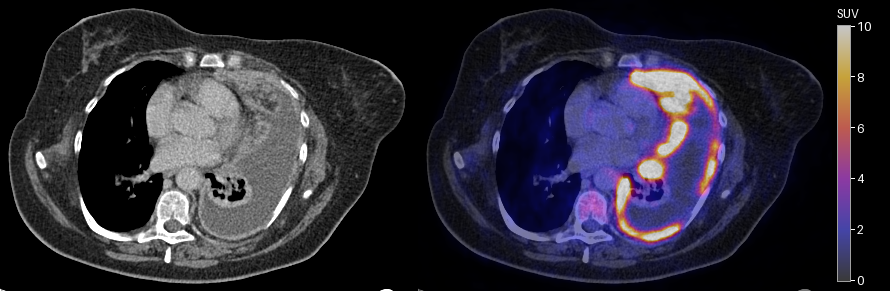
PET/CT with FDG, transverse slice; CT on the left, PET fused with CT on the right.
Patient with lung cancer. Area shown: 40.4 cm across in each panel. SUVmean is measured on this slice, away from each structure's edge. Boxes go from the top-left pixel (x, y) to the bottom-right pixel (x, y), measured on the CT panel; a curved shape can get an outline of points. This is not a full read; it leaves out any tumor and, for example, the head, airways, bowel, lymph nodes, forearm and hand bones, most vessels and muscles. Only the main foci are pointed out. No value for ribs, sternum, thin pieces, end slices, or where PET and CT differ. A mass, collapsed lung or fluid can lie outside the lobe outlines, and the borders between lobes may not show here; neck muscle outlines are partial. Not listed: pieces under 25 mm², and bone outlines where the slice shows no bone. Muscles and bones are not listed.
The slice passes through the chest.
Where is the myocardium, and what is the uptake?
At (214, 112) to (251, 150); SUVmean 1.7.
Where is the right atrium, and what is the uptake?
At (145, 86) to (173, 138); SUVmean 1.4.
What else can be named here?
Left lower lobe: (227, 188) to (245, 200) and (215, 182) to (224, 188) and (218, 193) to (224, 198)
Right lower lobe: (78, 146) to (162, 231); SUVmean 0.9
Right ventricle: (178, 77) to (239, 116); SUVmean 2.0
Right middle lobe: (81, 62) to (177, 153); SUVmean 0.8
Aorta: (172, 105) to (204, 133) and (175, 168) to (202, 190); SUVmean 1.9
Left atrium: (157, 137) to (220, 167); SUVmean 1.5
A focus of increased uptake lies in the chest, left of the midline, next to the left lower lobe, at (218, 160) to (250, 185); peak above SUV 10, the top of the scale. An area of increased uptake lies in the chest, left of the midline, covering (215, 65) to (303, 196); peak above SUV 10, the top of the scale. Increased uptake in the chest, left of the midline covers (193, 174) to (265, 244) (peak above SUV 10, the top of the scale). Focal uptake in the spine, at (174, 199) to (181, 212): peak SUV 4.3 in this picture.